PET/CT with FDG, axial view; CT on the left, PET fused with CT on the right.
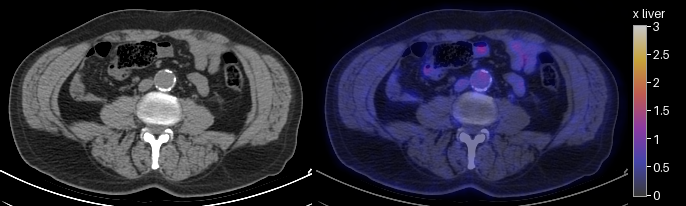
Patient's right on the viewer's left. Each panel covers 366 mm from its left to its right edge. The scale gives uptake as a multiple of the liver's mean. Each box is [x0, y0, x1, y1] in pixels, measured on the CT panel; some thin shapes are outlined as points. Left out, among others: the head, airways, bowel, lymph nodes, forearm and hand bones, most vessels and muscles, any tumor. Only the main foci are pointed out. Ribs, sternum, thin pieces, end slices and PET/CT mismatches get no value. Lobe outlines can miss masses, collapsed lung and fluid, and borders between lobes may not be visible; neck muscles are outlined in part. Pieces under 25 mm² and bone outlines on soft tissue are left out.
The slice passes through the abdomen.
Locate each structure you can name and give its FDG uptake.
[{"structure": "aorta", "location": "[154, 70, 175, 90]", "uptake": "mean uptake 0.7 times the liver's"}, {"structure": "inferior vena cava", "location": "[138, 79, 151, 91]"}, {"structure": "left deep back muscles", "location": "[162, 141, 214, 179]", "uptake": "mean uptake 0.2 times the liver's"}, {"structure": "right deep back muscles", "location": "[93, 139, 149, 176]", "uptake": "mean uptake 0.3 times the liver's"}, {"structure": "left psoas", "location": "[182, 100, 210, 132]", "uptake": "mean uptake 0.3 times the liver's"}, {"structure": "right psoas", "location": "[102, 97, 134, 127]", "uptake": "mean uptake 0.3 times the liver's"}, {"structure": "vertebrae (parts of two levels)", "location": "[147, 92, 175, 101] and [166, 129, 172, 136] and outline 145,133 151,135 156,141 162,135 166,134 168,136 167,140 158,147 157,166 155,168 152,167 153,149 151,144 144,139"}]